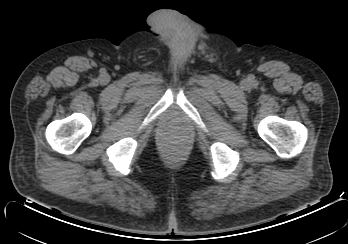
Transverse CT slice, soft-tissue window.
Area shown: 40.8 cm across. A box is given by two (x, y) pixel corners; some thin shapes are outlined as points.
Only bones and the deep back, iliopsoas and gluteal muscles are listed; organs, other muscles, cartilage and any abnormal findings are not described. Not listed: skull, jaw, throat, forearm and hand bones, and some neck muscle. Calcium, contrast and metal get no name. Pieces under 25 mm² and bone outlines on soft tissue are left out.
Pelvis.
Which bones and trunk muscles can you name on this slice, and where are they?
Structures:
Left ischium: (211, 142)-(238, 180)
Left pubic bone: outline (180, 90) (197, 111) (204, 128) (193, 122) (177, 103) (177, 95)
Right ischium: (107, 138)-(135, 174)
Right pubic bone: outline (167, 90) (170, 90) (172, 95) (171, 103) (143, 125) (150, 110)
Left femur: (257, 115)-(307, 158)
Right femur: (45, 113)-(91, 155)
Left gluteus maximus: (193, 162)-(310, 219)
Right gluteus maximus: (37, 156)-(152, 214)
Left iliopsoas: (260, 95)-(278, 114)
Right iliopsoas: (71, 92)-(91, 112)